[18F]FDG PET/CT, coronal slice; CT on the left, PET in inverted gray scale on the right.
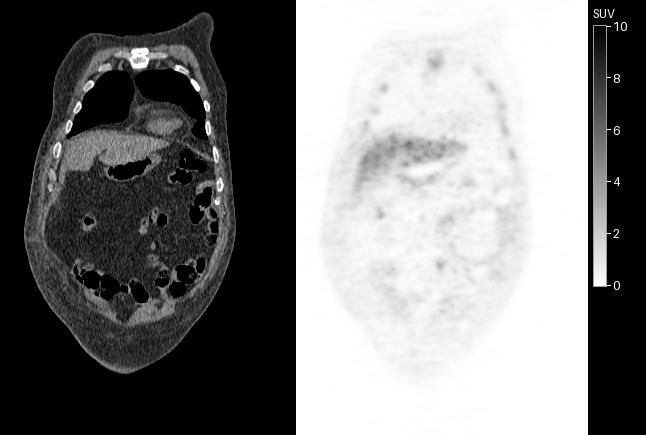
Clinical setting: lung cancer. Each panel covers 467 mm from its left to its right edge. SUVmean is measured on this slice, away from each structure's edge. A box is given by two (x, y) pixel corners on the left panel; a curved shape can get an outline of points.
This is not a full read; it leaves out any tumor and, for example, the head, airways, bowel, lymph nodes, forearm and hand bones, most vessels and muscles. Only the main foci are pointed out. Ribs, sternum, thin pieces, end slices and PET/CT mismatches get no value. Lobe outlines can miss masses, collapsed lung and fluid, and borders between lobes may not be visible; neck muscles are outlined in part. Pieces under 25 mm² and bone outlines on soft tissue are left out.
The plane lies in the front part of the trunk.
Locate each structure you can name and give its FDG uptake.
On this slice:
- Liver: (59, 131)-(168, 183); SUVmean about 3.2
- Right middle lobe: (67, 94)-(131, 136); SUVmean about 0.3, well below the liver
- Left upper lobe: (135, 69)-(199, 117) and (192, 122)-(203, 138); SUVmean about 0.3, well below the liver
- Right upper lobe: (88, 71)-(132, 96); SUVmean about 0.3, well below the liver
- Stomach: (104, 152)-(161, 181); SUVmean about 0.9, well below the liver
- Myocardium: (175, 120)-(179, 125)
- Right ventricle: (145, 109)-(176, 134); SUVmean about 1.0, well below the liver
- Sternum: (129, 49)-(148, 68)
- Right ribs: (83, 88)-(85, 91) and (74, 101)-(80, 113) and (66, 120)-(71, 132) and (53, 142)-(59, 155)
- Left ribs: (178, 66)-(187, 72) and (191, 79)-(198, 91) and (204, 101)-(209, 111) and (206, 122)-(209, 134) and (212, 148)-(217, 160) and (217, 176)-(222, 190)